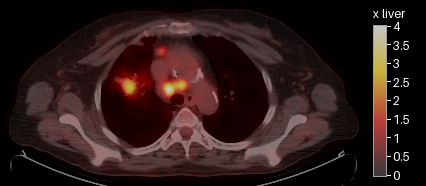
FDG PET/CT, transverse slice; fused image.
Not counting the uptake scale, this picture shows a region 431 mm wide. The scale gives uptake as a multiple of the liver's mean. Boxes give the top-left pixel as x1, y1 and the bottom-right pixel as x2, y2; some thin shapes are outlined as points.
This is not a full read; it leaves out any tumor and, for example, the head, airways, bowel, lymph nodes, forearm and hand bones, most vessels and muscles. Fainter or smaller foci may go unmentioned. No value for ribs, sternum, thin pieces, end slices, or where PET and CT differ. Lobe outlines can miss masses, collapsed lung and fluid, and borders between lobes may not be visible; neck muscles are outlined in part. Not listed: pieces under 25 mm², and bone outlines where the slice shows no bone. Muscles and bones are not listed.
Chest.
| Structure | Location | Uptake |
|---|---|---|
| left lower lobe | x1=204 y1=117 x2=256 y2=142 | mean uptake 0.2 times the liver's |
| left upper lobe | x1=193 y1=36 x2=267 y2=125 | mean uptake 0.2 times the liver's |
| right upper lobe | outline 145,38 154,39 149,45 149,70 143,68 132,71 123,67 116,72 112,81 113,86 119,84 116,93 121,96 121,107 135,108 134,112 128,114 128,118 121,117 126,122 124,127 127,131 133,128 130,126 135,119 136,123 143,121 141,129 134,132 135,136 150,137 155,134 147,132 146,127 151,125 157,131 156,125 161,122 146,120 163,117 165,114 159,113 164,111 161,103 173,108 167,125 158,137 145,146 136,146 111,130 102,111 101,89 120,54 128,47 143,46 142,39 and x1=142 y1=102 x2=155 y2=115 | mean uptake 0.3 times the liver's |
| aorta | x1=168 y1=49 x2=196 y2=80 and x1=195 y1=83 x2=217 y2=115 | mean uptake 0.7 times the liver's |
A focus of increased uptake lies in the chest, near the midline, next to the aorta, at x1=162 y1=80 x2=187 y2=96; peak above 4 times the liver's mean, the top of the scale. A focus of increased uptake lies in the chest, right of the midline, next to the right upper lobe, at x1=120 y1=75 x2=139 y2=96; peak uptake 2.9 times the liver's mean.